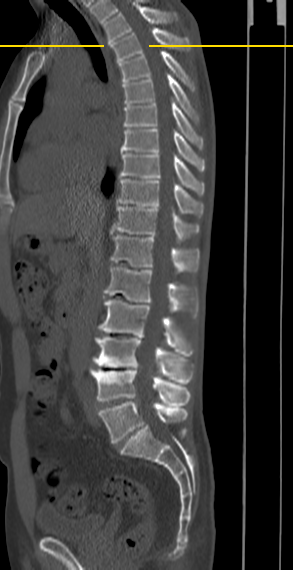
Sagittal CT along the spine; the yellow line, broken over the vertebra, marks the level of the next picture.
Level: T4.
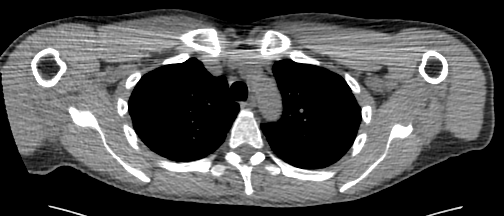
CT, axial slice, soft-tissue window.
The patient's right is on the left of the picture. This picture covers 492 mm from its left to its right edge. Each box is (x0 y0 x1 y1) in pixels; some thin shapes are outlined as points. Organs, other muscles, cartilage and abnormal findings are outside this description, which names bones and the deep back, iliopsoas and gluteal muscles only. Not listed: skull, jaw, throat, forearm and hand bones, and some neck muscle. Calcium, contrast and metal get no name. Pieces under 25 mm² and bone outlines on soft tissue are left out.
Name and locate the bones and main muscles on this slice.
[{"structure": "T4 vertebra", "location": "(231 112 262 148) and (226 156 251 194) and (252 156 263 165)"}, {"structure": "part of T5", "location": "(212 166 223 174) and (266 166 279 174) and (252 153 263 160) and (228 153 239 158)"}, {"structure": "left 1st rib", "location": "(291 52 319 64)"}, {"structure": "left 2nd rib", "location": "(346 75 359 92)"}, {"structure": "left 3rd rib", "location": "(361 107 370 121)"}, {"structure": "left 4th rib", "location": "(352 135 365 155)"}, {"structure": "left 5th rib", "location": "outline 274,158 296,169 333,174 319,180 289,176 283,173"}, {"structure": "right 1st rib", "location": "(163 55 188 63)"}, {"structure": "right 2nd rib", "location": "(126 73 139 88)"}, {"structure": "right 3rd rib", "location": "(118 99 126 115)"}, {"structure": "right 4th rib", "location": "(124 125 137 148)"}, {"structure": "right 5th rib", "location": "(163 160 210 171)"}, {"structure": "left clavicle", "location": "(260 31 292 55)"}, {"structure": "right clavicle", "location": "(179 29 220 55)"}, {"structure": "left humerus", "location": "(419 51 447 83)"}, {"structure": "right humerus", "location": "(31 48 66 86)"}, {"structure": "left scapula", "location": "outline 396,124 410,124 410,132 402,138 394,138 382,159 367,174 341,190 347,182 360,177 384,153"}, {"structure": "right scapula", "location": "outline 71,106 88,111 108,147 148,180 144,181 127,170 107,149 96,129 78,125 69,110"}, {"structure": "left deep back muscles", "location": "(252 167 282 192)"}, {"structure": "right deep back muscles", "location": "(211 169 242 191)"}]